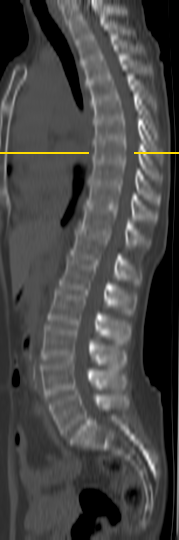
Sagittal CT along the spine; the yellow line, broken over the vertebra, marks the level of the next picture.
The slice is at T8.
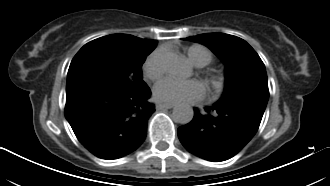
Transverse CT slice, soft-tissue window.
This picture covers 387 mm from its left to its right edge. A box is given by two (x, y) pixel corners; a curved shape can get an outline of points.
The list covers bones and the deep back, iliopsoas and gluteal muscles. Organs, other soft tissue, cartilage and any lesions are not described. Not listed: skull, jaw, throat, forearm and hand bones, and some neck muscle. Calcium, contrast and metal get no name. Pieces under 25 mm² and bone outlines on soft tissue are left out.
On this slice:
Part of T7: (162, 159)-(164, 171)
T8: (137, 114)-(187, 161)
Left rib 4: (228, 31)-(243, 37)
Left rib 5: (259, 52)-(268, 65)
Left rib 6: (268, 79)-(274, 94)
Left rib 7: (259, 111)-(268, 133)
Left rib 8: (194, 156)-(239, 166)
Right rib 4: (84, 34)-(102, 42)
Right rib 5: (61, 59)-(69, 76)
Right rib 6: (59, 90)-(64, 108)
Right rib 7: (64, 122)-(77, 145)
Right rib 8: (98, 158)-(130, 165)
Sternum: (156, 29)-(181, 39)
Right scapula: (48, 121)-(59, 133)
Left paraspinal muscles: (167, 158)-(192, 170)
Right paraspinal muscles: (132, 157)-(160, 170)